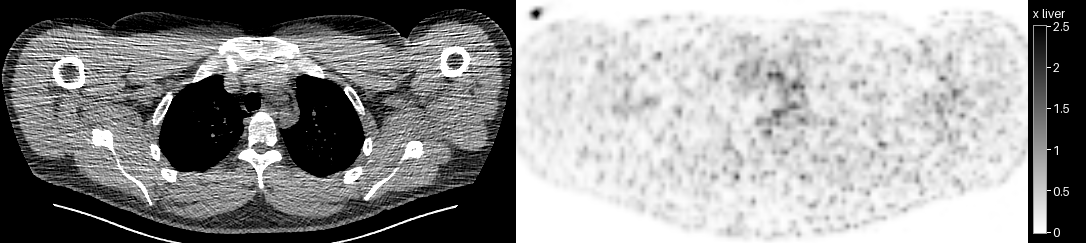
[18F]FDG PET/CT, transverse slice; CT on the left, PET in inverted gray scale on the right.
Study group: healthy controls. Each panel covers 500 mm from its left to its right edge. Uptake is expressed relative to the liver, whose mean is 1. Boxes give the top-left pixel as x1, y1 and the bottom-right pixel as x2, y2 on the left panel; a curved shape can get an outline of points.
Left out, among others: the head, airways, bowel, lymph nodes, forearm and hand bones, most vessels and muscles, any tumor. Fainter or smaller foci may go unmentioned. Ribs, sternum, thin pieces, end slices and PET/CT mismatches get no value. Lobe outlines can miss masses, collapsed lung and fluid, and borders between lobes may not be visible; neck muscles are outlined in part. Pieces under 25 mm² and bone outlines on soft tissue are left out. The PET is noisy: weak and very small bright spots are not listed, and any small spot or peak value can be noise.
Chest.
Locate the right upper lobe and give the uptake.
At x1=159 y1=77 x2=249 y2=171; mean uptake 0.3 times the liver's.
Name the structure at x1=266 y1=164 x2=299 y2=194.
Left deep back muscles, mean uptake 0.4 times the liver's.
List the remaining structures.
Left upper lobe: x1=281 y1=75 x2=363 y2=174; mean uptake 0.4 times the liver's
Left ribs: x1=308 y1=66 x2=323 y2=77 and x1=345 y1=87 x2=364 y2=111 and x1=363 y1=138 x2=371 y2=154 and x1=345 y1=167 x2=360 y2=183
Sternum: x1=226 y1=37 x2=293 y2=61
Right deep back muscles: x1=220 y1=163 x2=254 y2=194; mean uptake 0.3 times the liver's
Right clavicle: x1=226 y1=55 x2=237 y2=71
Right scapula: outline 94,129 106,129 111,133 113,149 120,165 126,173 143,185 150,203 141,188 119,167 114,154 108,148 93,142; mean uptake 0.3 times the liver's
Left humerus: x1=440 y1=46 x2=469 y2=76; mean uptake 0.2 times the liver's
Right ribs: x1=192 y1=66 x2=211 y2=82 and x1=152 y1=95 x2=171 y2=123 and x1=151 y1=144 x2=159 y2=160 and x1=161 y1=169 x2=176 y2=182
Left scapula: x1=401 y1=140 x2=422 y2=161 and x1=366 y1=167 x2=397 y2=198; mean uptake 0.3 times the liver's
Right humerus: x1=53 y1=56 x2=84 y2=89; mean uptake 0.2 times the liver's
Left clavicle: x1=283 y1=61 x2=288 y2=68
Vertebra: x1=249 y1=115 x2=276 y2=146 and outline 248,149 258,155 276,150 280,155 279,160 263,167 260,173 262,186 258,182 255,167 248,160 238,157 243,150; mean uptake 0.5 times the liver's
Focal uptake beside the right arm, where the CT shows air, at x1=15 y1=9 x2=23 y2=18: peak above 2.5 times the liver's mean, the top of the scale. Tracer in an arm vein, in the injection line or on the skin can give uptake in or beside an arm.